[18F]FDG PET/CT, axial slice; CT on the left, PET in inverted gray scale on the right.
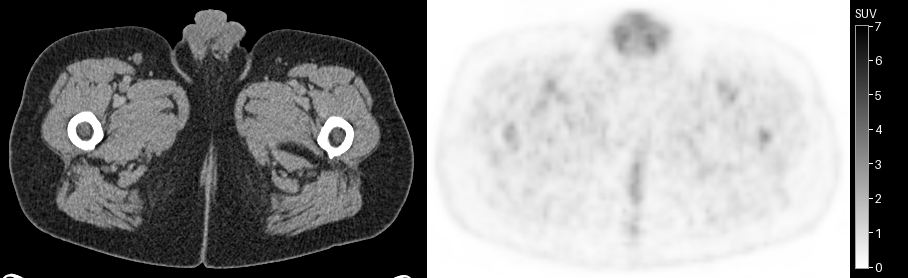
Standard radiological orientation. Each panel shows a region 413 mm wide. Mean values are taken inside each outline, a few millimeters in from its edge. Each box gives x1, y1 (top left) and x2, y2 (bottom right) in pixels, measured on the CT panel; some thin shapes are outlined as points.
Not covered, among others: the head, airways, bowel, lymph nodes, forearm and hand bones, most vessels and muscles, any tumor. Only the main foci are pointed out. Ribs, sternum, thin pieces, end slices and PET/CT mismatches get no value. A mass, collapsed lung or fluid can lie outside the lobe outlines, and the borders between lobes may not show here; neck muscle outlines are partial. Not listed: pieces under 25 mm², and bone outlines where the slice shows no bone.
Upper thighs.
On this slice:
Left gluteus maximus: x1=274 y1=169 x2=356 y2=230; SUVmean 0.7
Right gluteus maximus: x1=71 y1=166 x2=137 y2=224; SUVmean 0.7
Left femur: x1=318 y1=116 x2=353 y2=156; SUVmean 1.3
Right femur: x1=67 y1=111 x2=102 y2=149; SUVmean 1.3